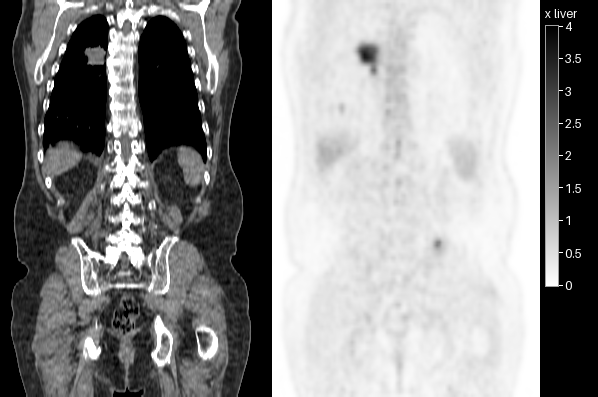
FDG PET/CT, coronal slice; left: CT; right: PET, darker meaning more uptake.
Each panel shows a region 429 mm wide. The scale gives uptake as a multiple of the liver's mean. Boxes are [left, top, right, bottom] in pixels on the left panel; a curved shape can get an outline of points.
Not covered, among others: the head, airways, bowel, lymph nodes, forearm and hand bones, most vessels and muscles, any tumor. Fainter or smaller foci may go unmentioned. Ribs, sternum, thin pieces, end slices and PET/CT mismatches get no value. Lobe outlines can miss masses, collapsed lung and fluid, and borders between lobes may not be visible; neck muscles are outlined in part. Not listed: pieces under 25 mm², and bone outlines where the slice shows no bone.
The plane lies in the back part of the trunk.
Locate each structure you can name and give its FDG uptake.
Anatomy and uptake:
- Liver: [45, 144, 81, 174]; here 0.8 times the whole liver's mean
- Left lower lobe: [138, 34, 205, 158]; mean uptake 0.2 times the liver's
- Right lower lobe: [43, 66, 105, 155]; mean uptake 0.4 times the liver's
- Left upper lobe: outline 155,16 164,16 165,19 169,19 178,28 181,37 184,38 192,77 183,68 178,56 169,46 161,43 160,40 156,40 155,37 149,37 148,33 144,33 146,25; mean uptake 0.2 times the liver's
- Right upper lobe: [59, 16, 107, 68]; mean uptake 0.4 times the liver's
- Spleen: [178, 147, 203, 187]; mean uptake 0.8 times the liver's
- Left deep back muscles: [134, 0, 151, 8] and [139, 209, 146, 215] and [139, 228, 148, 233]
- Right deep back muscles: [91, 222, 113, 240] and [108, 0, 124, 8] and [103, 203, 114, 215]
- Left gluteus maximus: [196, 281, 222, 324] and [183, 366, 209, 396]; mean uptake 0.3 times the liver's
- Right gluteus maximus: [34, 275, 72, 396]; mean uptake 0.4 times the liver's
- Left gluteus medius: [171, 241, 203, 305] and [197, 313, 209, 324]; mean uptake 0.3 times the liver's
- Right gluteus medius: [56, 244, 80, 293]; mean uptake 0.3 times the liver's
- Left ilium: [152, 238, 177, 293]; mean uptake 0.6 times the liver's
- Left hip bone: [152, 316, 172, 365]; mean uptake 0.2 times the liver's
- Right ilium: [72, 238, 96, 293]; mean uptake 0.5 times the liver's
- Right ischium: [83, 338, 99, 358]; mean uptake 0.3 times the liver's
- Sacrum: [94, 250, 153, 293]; mean uptake 0.5 times the liver's
- Left femur: [196, 325, 216, 358]; mean uptake 0.2 times the liver's
- Left scapula: outline 202,0 208,0 203,16 205,43 215,56 217,63 216,87 212,93 207,87 206,75 209,68 209,59 204,46 201,16 197,12 190,12 189,8 184,8 184,6 197,6; mean uptake 0.4 times the liver's
- Right scapula: outline 56,0 64,0 64,2 65,3 80,3 81,2 81,0 85,0 86,5 78,5 77,6 77,8 73,8 73,6 72,5 70,5 69,6 69,8 65,8 64,9 64,12 62,12 61,13 61,15 59,15 58,16 58,21 56,22 56,24 55,25 55,30 54,31 54,37 53,38 53,40 52,41 51,46 49,50 49,52 47,56 47,58 45,59 45,62 43,63 43,65 41,66 41,80 39,81 39,83 37,83 37,81 35,80 34,75 35,74 35,69 36,68 37,63 38,62 38,59 40,58 40,56 42,55 42,53 44,53 45,52 45,50 47,49 48,44 50,43 51,38 53,37 53,31 54,30 55,25 56,24 56,19 57,18 57,16 59,15 59,6 58,5 58,3 56,2
- Vertebrae (parts of 16 levels): [125, 0, 132, 8] and [107, 3, 112, 12] and [118, 6, 151, 18] and [117, 16, 123, 27] and [130, 19, 137, 33] and [113, 34, 134, 49] and [111, 50, 132, 62] and [109, 63, 132, 77] and [111, 78, 132, 90] and [111, 91, 134, 105] and [111, 106, 136, 121] and [113, 122, 137, 137] and [114, 141, 120, 152] and [131, 141, 137, 152] and [106, 156, 143, 183] and [110, 175, 116, 190] and [134, 175, 148, 187] and [102, 184, 103, 190] and [116, 184, 134, 202] and [111, 194, 115, 202] and [136, 194, 140, 202] and [149, 200, 154, 208] and [115, 203, 137, 224] and [109, 216, 113, 221] and [138, 219, 143, 224] and [111, 222, 137, 243] and [105, 238, 110, 240] and [138, 238, 141, 243] and [110, 241, 139, 255]; mean uptake 0.9 times the liver's
- Right ribs: [87, 6, 96, 12] and [108, 16, 113, 24] and [67, 25, 75, 33] and [111, 28, 114, 33] and [59, 44, 65, 55] and [109, 44, 111, 52] and [51, 66, 58, 74] and [47, 78, 52, 90] and [43, 97, 48, 112] and [38, 122, 43, 133] and [108, 122, 111, 130] and [108, 144, 112, 152] and [38, 150, 41, 162] and [45, 178, 50, 187] and [58, 200, 62, 205]
- Left ribs: [151, 6, 178, 21] and [139, 19, 145, 27] and [184, 31, 190, 40] and [135, 34, 138, 40] and [188, 47, 194, 55] and [192, 66, 197, 74] and [196, 78, 200, 90] and [198, 100, 203, 112] and [203, 122, 208, 133] and [138, 122, 140, 130] and [139, 141, 144, 152] and [207, 147, 211, 158] and [205, 172, 208, 183]
There is a focus of increased uptake in the chest, right of the midline, next to the right upper lobe and the right lower lobe (peak uptake 3.6 times the liver's mean), at [85, 44, 107, 74].